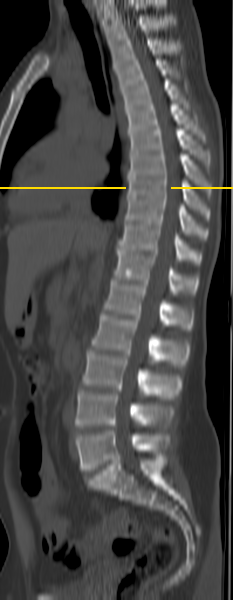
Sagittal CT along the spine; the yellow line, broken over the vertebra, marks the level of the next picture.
The line runs through the body of T9.
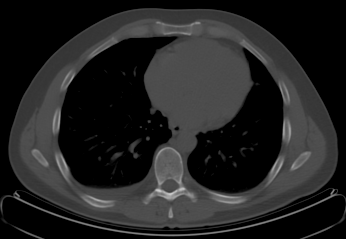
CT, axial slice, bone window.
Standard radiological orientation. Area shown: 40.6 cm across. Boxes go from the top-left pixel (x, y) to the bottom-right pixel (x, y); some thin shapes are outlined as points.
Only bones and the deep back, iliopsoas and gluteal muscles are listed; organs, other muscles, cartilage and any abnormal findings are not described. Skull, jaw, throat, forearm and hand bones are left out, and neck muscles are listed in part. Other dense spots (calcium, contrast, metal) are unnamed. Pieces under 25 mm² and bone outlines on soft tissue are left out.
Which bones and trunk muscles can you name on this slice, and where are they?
Structures:
- Part of T8: (168, 209) to (172, 217)
- T9 vertebra: (143, 147) to (195, 203)
- Left 5th rib: (241, 41) to (266, 63)
- Left 6th rib: (279, 82) to (289, 105)
- Left 7th rib: (283, 119) to (290, 143)
- Left 8th rib: (266, 157) to (283, 185)
- Left 9th rib: (206, 191) to (245, 203)
- Right 5th rib: (88, 40) to (112, 58)
- Right 6th rib: (61, 70) to (74, 90)
- Right 7th rib: (53, 110) to (59, 134)
- Right 8th rib: (56, 153) to (68, 181)
- Right 9th rib: (82, 195) to (114, 207)
- Sternum: (160, 23) to (193, 34)
- Left scapula: (291, 152) to (310, 169)
- Right scapula: (32, 150) to (47, 166)
- Left deep back muscles: (174, 198) to (214, 218)
- Right deep back muscles: (124, 199) to (166, 218)